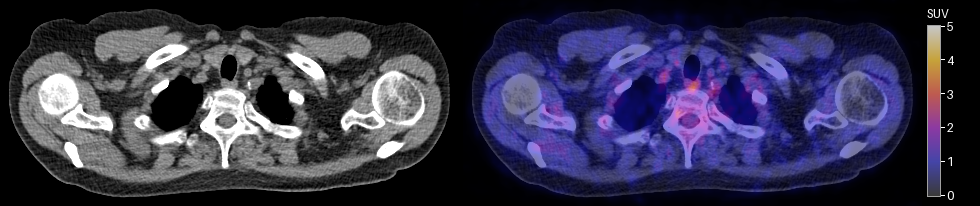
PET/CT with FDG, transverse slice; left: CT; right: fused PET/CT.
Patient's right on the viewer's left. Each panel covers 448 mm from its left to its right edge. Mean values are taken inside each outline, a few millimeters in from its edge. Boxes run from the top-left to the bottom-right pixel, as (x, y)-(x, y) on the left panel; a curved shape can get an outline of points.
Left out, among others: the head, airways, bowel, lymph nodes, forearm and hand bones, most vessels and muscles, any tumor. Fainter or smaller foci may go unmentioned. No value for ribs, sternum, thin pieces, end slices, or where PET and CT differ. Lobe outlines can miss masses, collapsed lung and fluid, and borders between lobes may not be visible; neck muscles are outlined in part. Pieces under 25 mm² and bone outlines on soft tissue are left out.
Lower neck and top of the chest.
Anatomy and uptake:
- Upper lobe of the left lung: (258, 79)-(291, 122)
- Upper lobe of the right lung: (153, 77)-(200, 128); mean SUV 0.8
- Left lobe of the thyroid: (230, 46)-(252, 64)
- Right lobe of the thyroid: (204, 46)-(229, 67); mean SUV 1.1
- Left paraspinal muscles: (232, 136)-(263, 164); mean SUV 1.0
- Right paraspinal muscles: (189, 134)-(218, 162); mean SUV 0.9
- Left clavicle: (287, 53)-(323, 80); mean SUV 0.9
- Right clavicle: (144, 44)-(187, 70); mean SUV 0.8
- Left humerus: (372, 71)-(424, 126); mean SUV 0.5
- Right humerus: (38, 72)-(80, 117); mean SUV 0.4
- Left scapula: (342, 108)-(386, 128) and (378, 141)-(403, 157); mean SUV 0.8
- Right scapula: (60, 103)-(111, 129) and (64, 142)-(81, 166); mean SUV 1.0
- Vertebrae (parts of three levels): (213, 88)-(245, 104) and outline (215, 99) (229, 105) (241, 105) (245, 118) (263, 132) (261, 138) (254, 133) (235, 136) (228, 146) (226, 167) (222, 167) (222, 149) (218, 140) (201, 128) (201, 122) (209, 115) and (187, 134)-(197, 145); mean SUV 1.7
- Right ribs: (152, 80)-(168, 95) and (203, 97)-(210, 108) and (135, 116)-(149, 128) and (153, 131)-(182, 142)
- Left ribs: (289, 91)-(303, 104) and outline (246, 104) (273, 125) (294, 126) (300, 133) (294, 136) (278, 135) (253, 120) (248, 115)